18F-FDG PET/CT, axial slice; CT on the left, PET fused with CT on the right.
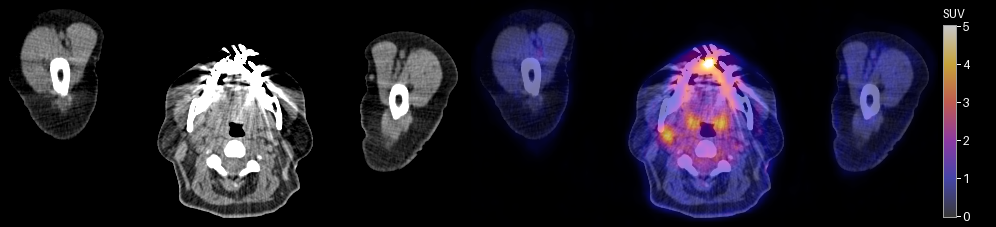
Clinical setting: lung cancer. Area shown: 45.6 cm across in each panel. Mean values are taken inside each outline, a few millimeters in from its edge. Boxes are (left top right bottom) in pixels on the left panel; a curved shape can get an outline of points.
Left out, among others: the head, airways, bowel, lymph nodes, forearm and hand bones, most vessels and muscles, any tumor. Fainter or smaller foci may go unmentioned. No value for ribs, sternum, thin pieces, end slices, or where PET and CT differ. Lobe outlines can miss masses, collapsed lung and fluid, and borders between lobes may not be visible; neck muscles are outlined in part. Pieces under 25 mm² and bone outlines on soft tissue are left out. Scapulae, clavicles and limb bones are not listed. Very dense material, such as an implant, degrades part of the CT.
Level of the upper cervical spine.
The cervical vertebrae (parts of two levels) are at (225 140 244 156) and (208 155 219 165) and (212 161 227 176) and (240 163 257 176), SUVmean 1.9.
A focus of increased uptake lies at the level of the upper neck, over 4 cm in front of the spine, near the midline, at (230 58 243 69); peak above SUV 5, the top of the scale. A focus of increased uptake lies at the level of the upper neck, right of the midline, in front of the spine, at (194 132 198 138); peak SUV 4.3 in this picture.